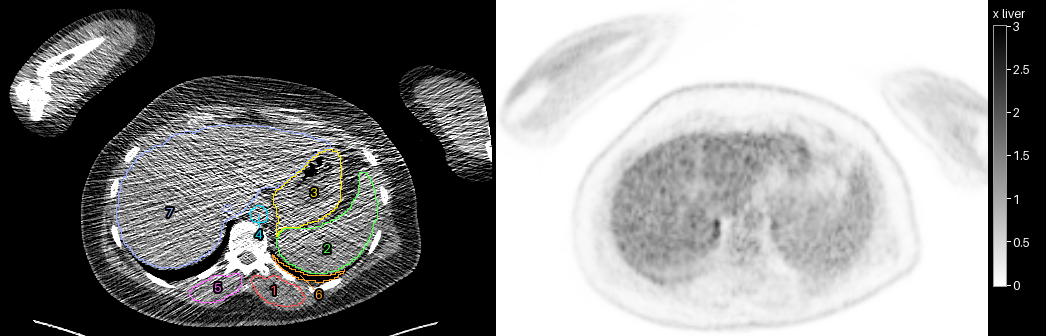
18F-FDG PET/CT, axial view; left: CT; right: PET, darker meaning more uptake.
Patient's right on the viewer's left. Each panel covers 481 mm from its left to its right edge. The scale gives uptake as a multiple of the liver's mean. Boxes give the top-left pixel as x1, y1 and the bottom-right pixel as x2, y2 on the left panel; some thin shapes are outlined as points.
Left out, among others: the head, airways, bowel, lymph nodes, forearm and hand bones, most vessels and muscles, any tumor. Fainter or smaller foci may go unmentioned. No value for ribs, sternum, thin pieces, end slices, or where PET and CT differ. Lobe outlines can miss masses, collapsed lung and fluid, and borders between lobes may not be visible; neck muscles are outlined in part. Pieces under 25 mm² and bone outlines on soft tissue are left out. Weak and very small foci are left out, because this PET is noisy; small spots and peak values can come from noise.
Lower chest and upper abdomen.
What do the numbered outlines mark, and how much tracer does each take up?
1: left paraspinal muscles, about 0.3 x liver
2: spleen, about 0.9 x liver
3: stomach with its contents, about 0.7 x liver
4: aorta, about 0.9 x liver
5: right paraspinal muscles, about 0.2 x liver
6: lower lobe of the left lung
7: liver, mean uptake on this slice 1.1 times the whole liver's mean
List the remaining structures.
Lower lobe of the right lung: outline 229,222 232,222 228,239 214,264 194,276 178,280 159,279 141,265 158,271 175,271 195,265 221,244 225,225
IVC: x1=224 y1=206 x2=229 y2=210
Left humerus: x1=485 y1=140 x2=491 y2=160
Right humerus: x1=28 y1=83 x2=49 y2=120; about 0.1 x liver
Vertebra: x1=225 y1=223 x2=268 y2=275; about 0.8 x liver
Right ribs: x1=125 y1=148 x2=138 y2=161 and x1=111 y1=180 x2=118 y2=197 and x1=112 y1=226 x2=120 y2=246 and x1=199 y1=267 x2=216 y2=277 and x1=147 y1=274 x2=173 y2=286
Left ribs: x1=365 y1=152 x2=376 y2=165 and x1=380 y1=188 x2=387 y2=204 and x1=369 y1=230 x2=380 y2=252 and x1=265 y1=253 x2=293 y2=279 and x1=309 y1=279 x2=339 y2=291